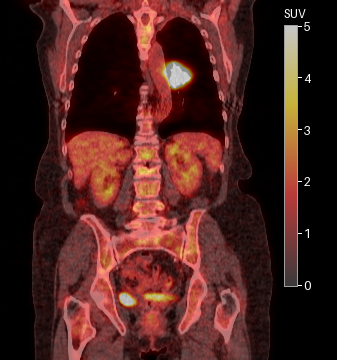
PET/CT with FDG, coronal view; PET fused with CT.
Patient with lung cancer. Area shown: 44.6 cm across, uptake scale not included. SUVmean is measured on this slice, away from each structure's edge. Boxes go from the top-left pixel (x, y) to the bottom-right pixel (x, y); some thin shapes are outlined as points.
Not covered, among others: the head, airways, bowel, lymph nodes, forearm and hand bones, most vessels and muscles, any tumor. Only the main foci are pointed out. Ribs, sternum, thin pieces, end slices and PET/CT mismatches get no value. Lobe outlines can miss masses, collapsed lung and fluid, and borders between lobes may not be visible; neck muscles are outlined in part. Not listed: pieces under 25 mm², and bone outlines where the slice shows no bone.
The plane lies in the back part of the trunk.
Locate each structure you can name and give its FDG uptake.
| Structure | Location | Uptake |
|---|---|---|
| left kidney | (165, 142) to (201, 192) | SUVmean 2.3, above the liver |
| right kidney | (90, 150) to (129, 207) | SUVmean 2.3, above the liver |
| liver | (68, 131) to (121, 186) | SUVmean 2.0 |
| left lower lobe | (159, 49) to (223, 143) | SUVmean 0.4, well below the liver |
| right lower lobe | (65, 34) to (140, 140) | SUVmean 0.3, well below the liver |
| left upper lobe | (156, 19) to (204, 53) | SUVmean 0.4, well below the liver |
| right upper lobe | (78, 13) to (133, 66) | SUVmean 0.3, well below the liver |
| spleen | (173, 133) to (221, 171) | SUVmean 1.9, similar to the liver |
| aorta | (149, 43) to (171, 121) | SUVmean 1.6, below the liver |
| left deep back muscles | (149, 0) to (164, 10) | SUVmean 1.6 |
| right deep back muscles | (125, 0) to (140, 12) | SUVmean 1.4 |
| left gluteus maximus | (228, 257) to (241, 282) | - |
| left gluteus medius | (200, 216) to (233, 288) | SUVmean 0.7 |
| right gluteus medius | (57, 221) to (92, 299) | SUVmean 0.7 |
| right gluteus minimus | outline (92, 261) (94, 261) (95, 269) (91, 284) (89, 285) (89, 290) (84, 293) (79, 293) (78, 295) (71, 295) (82, 286) (87, 277) (92, 275) (90, 271) (90, 264) | - |
| left psoas | (162, 163) to (178, 201) | SUVmean 0.9 |
| right psoas | (115, 165) to (131, 216) | SUVmean 0.7 |
| left ilium, acetabulum and ischium | (178, 208) to (206, 333) | SUVmean 2.0 |
| right ilium, acetabulum and ischium | outline (83, 214) (95, 216) (109, 234) (116, 263) (108, 270) (107, 278) (113, 294) (117, 316) (121, 323) (124, 324) (124, 335) (118, 333) (117, 328) (106, 316) (103, 309) (95, 303) (90, 293) (90, 287) (97, 273) (98, 244) (92, 227) (86, 220) (80, 218) | SUVmean 1.8 |
| sacrum | (111, 225) to (185, 261) | SUVmean 2.0 |
| left femur | (214, 289) to (238, 342) | SUVmean 1.1 |
| right femur | (63, 296) to (94, 359) | SUVmean 1.4 |
| left scapula | outline (216, 6) (219, 6) (216, 21) (219, 36) (231, 66) (229, 81) (226, 76) (216, 26) (210, 20) (201, 16) (203, 13) (208, 15) | SUVmean 1.8 |
| right scapula | outline (60, 0) (67, 0) (70, 10) (77, 21) (85, 21) (91, 17) (89, 21) (82, 21) (75, 26) (67, 43) (63, 91) (61, 91) (59, 85) (60, 75) (65, 65) (67, 39) (73, 24) (60, 6) | SUVmean 1.4 |
| vertebrae (parts of 16 levels) | (142, 0) to (148, 6) and (134, 7) to (155, 16) and (134, 15) to (153, 35) and (137, 34) to (152, 46) and (138, 45) to (150, 57) and (141, 58) to (146, 59) and (141, 86) to (146, 87) and (140, 92) to (147, 104) and (137, 105) to (150, 119) and (137, 122) to (152, 134) and (134, 135) to (158, 143) and (134, 146) to (159, 160) and (132, 165) to (159, 177) and (134, 180) to (159, 198) and (132, 201) to (164, 216) and (125, 216) to (176, 231) | SUVmean 2.4 |
| right ribs | (90, 17) to (100, 25) and (128, 17) to (134, 21) and (82, 36) to (86, 42) and (75, 51) to (80, 57) and (73, 64) to (77, 72) and (69, 81) to (73, 89) and (65, 101) to (69, 110) and (61, 120) to (65, 128) and (62, 144) to (66, 155) and (68, 169) to (72, 175) | - |
| left ribs | (191, 15) to (199, 23) and (156, 17) to (161, 21) and (200, 30) to (206, 36) and (205, 43) to (211, 48) and (210, 56) to (215, 63) and (212, 71) to (217, 81) and (218, 92) to (222, 100) and (222, 112) to (225, 121) and (225, 137) to (227, 145) and (220, 163) to (223, 171) | - |
There is a focus of increased uptake in the left lung field, in or next to the left lower lobe (peak above SUV 5, the top of the scale), at (163, 62) to (191, 89).
There is increased uptake outside the named organs at (120, 294) to (133, 305) (peak above SUV 5, the top of the scale). Uptake is also increased at (147, 294) to (161, 299) (peak SUV 4.6 in this picture).